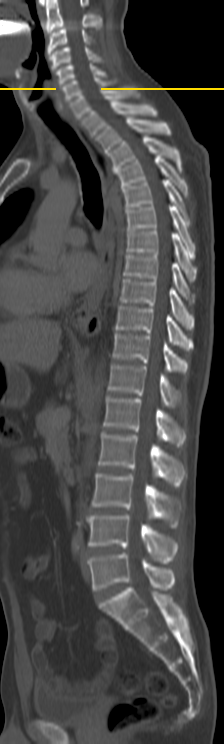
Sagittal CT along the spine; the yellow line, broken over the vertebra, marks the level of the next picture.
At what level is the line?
The slice is at C6.
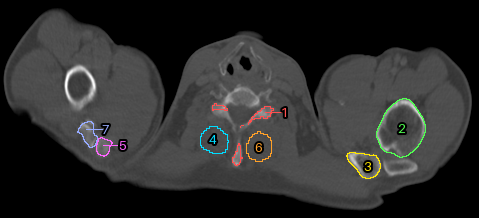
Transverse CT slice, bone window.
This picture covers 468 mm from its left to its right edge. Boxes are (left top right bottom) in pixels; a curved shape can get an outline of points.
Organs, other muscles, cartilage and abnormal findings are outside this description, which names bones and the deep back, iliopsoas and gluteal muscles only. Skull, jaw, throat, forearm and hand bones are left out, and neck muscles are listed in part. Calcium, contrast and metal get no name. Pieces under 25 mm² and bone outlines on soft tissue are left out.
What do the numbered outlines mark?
1: C7
2: left humerus
3: left clavicle
4: right paraspinal muscles (part)
5: right clavicle
6: left paraspinal muscles (part)
7: right scapula
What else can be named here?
C6: (211 85 271 107) and (212 110 230 121)
Right humerus: (64 63 96 111)
Left scapula: (382 152 416 175)